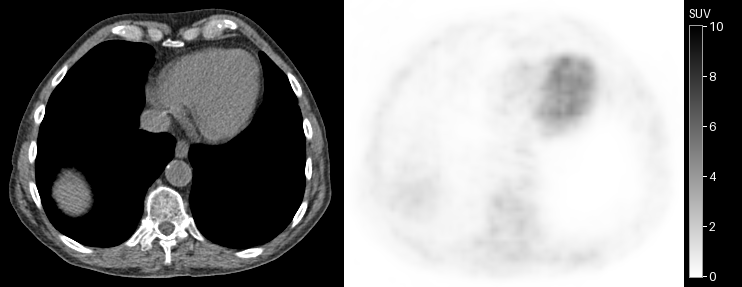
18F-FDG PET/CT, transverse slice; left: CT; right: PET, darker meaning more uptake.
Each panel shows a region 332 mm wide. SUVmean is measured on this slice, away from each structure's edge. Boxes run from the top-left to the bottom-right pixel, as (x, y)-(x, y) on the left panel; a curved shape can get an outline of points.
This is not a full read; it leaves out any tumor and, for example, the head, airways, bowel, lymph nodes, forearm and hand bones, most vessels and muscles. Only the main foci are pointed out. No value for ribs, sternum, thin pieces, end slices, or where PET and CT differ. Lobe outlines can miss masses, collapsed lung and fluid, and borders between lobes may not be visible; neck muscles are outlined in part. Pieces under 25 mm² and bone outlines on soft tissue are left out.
Lower chest and upper abdomen.
Outlined structures:
- Liver: (57, 184)-(83, 209)
- Lower lobe of the left lung: (190, 105)-(304, 247); mean SUV 0.1
- Lower lobe of the right lung: (36, 99)-(175, 246); mean SUV 0.3
- Middle lobe of the right lung: (47, 41)-(153, 107); mean SUV 0.3
- Upper lobe of the left lung: (254, 53)-(297, 120); mean SUV 0.5
- Heart muscle: outline (234, 51) (250, 54) (260, 68) (257, 106) (238, 132) (224, 140) (208, 140) (194, 124) (191, 107) (217, 65); mean SUV 2.4
- Right atrium: (147, 87)-(183, 118); mean SUV 0.8
- Left ventricle: (204, 59)-(252, 127); mean SUV 3.7
- Right ventricle: (162, 48)-(233, 107); mean SUV 1.5
- Aorta: (165, 159)-(192, 186); mean SUV 0.7
- IVC: (141, 110)-(169, 132); mean SUV 0.5
- Left paraspinal muscles: (173, 244)-(230, 266); mean SUV 1.1
- Right paraspinal muscles: (108, 245)-(163, 266); mean SUV 0.9
- Vertebrae (parts of two levels): (140, 187)-(187, 249) and (160, 241)-(174, 261); mean SUV 1.5
- Right ribs: (51, 68)-(66, 86) and (34, 105)-(44, 124) and (30, 142)-(36, 163) and (30, 184)-(39, 207) and (127, 220)-(146, 245) and (62, 236)-(92, 252)
- Left ribs: (288, 74)-(301, 97) and (304, 119)-(310, 138) and (305, 159)-(310, 178) and (291, 204)-(306, 227) and (186, 218)-(202, 239) and (236, 248)-(261, 257)